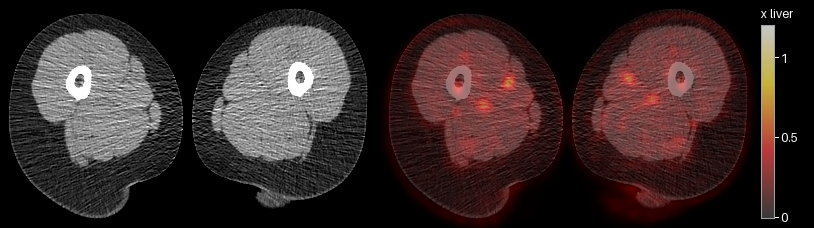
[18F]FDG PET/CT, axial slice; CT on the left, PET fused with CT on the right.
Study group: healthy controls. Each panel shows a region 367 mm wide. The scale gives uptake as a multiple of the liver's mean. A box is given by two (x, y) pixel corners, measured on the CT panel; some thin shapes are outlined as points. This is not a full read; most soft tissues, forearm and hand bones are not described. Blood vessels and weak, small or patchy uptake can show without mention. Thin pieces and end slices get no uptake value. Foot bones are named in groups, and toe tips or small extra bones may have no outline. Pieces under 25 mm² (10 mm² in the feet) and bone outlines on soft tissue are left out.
Thigh level.
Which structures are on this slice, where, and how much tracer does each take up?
Structures:
Left femur: (288, 61)-(313, 96); mean uptake 0.2 times the liver's
Right femur: (66, 65)-(91, 100); mean uptake 0.2 times the liver's